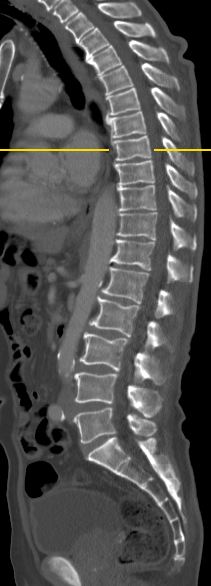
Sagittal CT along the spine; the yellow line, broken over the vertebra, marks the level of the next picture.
The slice is at T8.
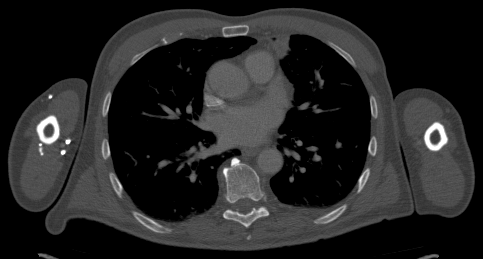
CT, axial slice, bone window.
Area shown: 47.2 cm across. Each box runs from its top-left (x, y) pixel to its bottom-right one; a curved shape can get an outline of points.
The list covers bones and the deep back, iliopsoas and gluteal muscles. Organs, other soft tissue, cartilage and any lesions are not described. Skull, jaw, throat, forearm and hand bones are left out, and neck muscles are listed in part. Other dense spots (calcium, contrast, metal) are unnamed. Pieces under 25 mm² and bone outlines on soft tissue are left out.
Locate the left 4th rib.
At (329, 42) to (354, 66).
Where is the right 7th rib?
At (109, 173) to (122, 197).
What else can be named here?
Right 8th rib: (134, 212) to (171, 232)
Sternum: (221, 24) to (249, 36)
Right 5th rib: (103, 92) to (109, 115)
Left 7th rib: (357, 169) to (368, 192)
Left deep back muscles: (254, 216) to (299, 237)
Right humerus: (36, 114) to (59, 152)
Left 8th rib: (314, 204) to (345, 223)
Right deep back muscles: (198, 221) to (242, 240)
Right 4th rib: (130, 50) to (148, 64)
Left 6th rib: (368, 136) to (376, 155)
Right 6th rib: (101, 139) to (109, 158)
Left 5th rib: (371, 96) to (377, 117)
T8 vertebra: (223, 158) to (262, 201) and (223, 209) to (268, 226)
Left humerus: (424, 121) to (447, 151)